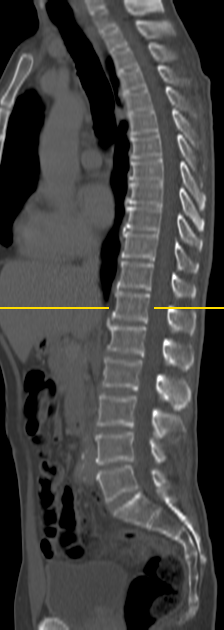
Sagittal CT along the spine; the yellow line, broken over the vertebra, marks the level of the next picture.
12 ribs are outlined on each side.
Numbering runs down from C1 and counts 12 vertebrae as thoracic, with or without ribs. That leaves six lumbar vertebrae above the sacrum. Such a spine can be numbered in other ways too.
Level: L1.
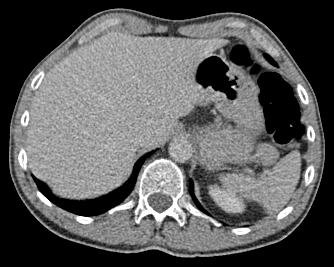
Axial CT, soft-tissue window.
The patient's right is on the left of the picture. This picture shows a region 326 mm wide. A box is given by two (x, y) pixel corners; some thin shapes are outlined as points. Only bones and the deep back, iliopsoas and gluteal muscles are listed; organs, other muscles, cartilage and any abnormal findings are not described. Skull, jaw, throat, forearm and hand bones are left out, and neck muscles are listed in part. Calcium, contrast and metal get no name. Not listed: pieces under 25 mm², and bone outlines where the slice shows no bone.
[{"structure": "L1", "location": "(135, 158)-(185, 225)"}, {"structure": "left rib 8", "location": "(297, 84)-(307, 102)"}, {"structure": "left rib 9", "location": "(308, 126)-(314, 140)"}, {"structure": "left rib 10", "location": "(306, 166)-(313, 183)"}, {"structure": "left rib 11", "location": "(278, 207)-(291, 217)"}, {"structure": "left rib 12", "location": "(234, 229)-(250, 233)"}, {"structure": "right rib 8", "location": "(32, 72)-(43, 88)"}, {"structure": "right rib 9", "location": "(21, 110)-(28, 125)"}, {"structure": "right rib 10", "location": "(18, 149)-(25, 168)"}, {"structure": "right rib 11", "location": "(38, 192)-(49, 205)"}, {"structure": "right rib 12", "location": "(77, 217)-(91, 222)"}, {"structure": "left paraspinal muscles", "location": "(164, 220)-(231, 246)"}, {"structure": "right paraspinal muscles", "location": "(92, 215)-(151, 240)"}]